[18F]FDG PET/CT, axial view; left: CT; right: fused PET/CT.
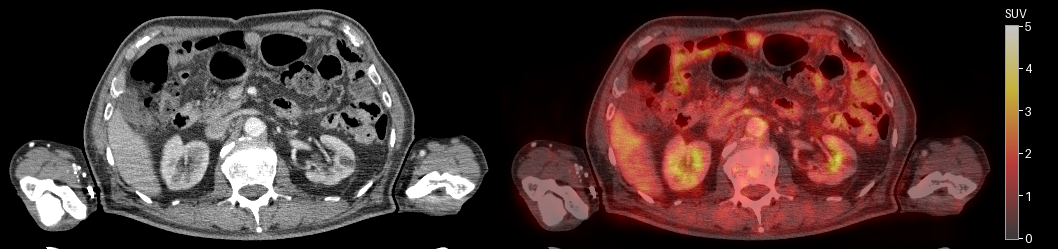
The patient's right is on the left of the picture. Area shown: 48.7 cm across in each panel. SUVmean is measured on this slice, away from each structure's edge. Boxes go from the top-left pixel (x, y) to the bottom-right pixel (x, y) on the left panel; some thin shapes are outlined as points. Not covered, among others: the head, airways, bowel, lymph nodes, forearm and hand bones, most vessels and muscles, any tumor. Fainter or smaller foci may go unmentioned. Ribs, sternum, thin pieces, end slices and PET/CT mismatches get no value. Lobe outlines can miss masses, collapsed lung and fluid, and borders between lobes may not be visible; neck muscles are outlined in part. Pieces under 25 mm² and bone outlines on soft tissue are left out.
The slice passes through the abdomen.
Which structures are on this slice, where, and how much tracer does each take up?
Gallbladder, (116, 89) to (143, 123), mean SUV 1.3. The left kidney is at (306, 135) to (354, 185), mean SUV 1.9. The right kidney is at (161, 136) to (208, 189), mean SUV 2.6. Liver (107, 110) to (160, 195): mean SUV 2.1. Pancreas (201, 92) to (239, 120): mean SUV 1.8. Stomach with its contents (258, 33) to (309, 68) and (206, 55) to (251, 82): mean SUV 0.4. Aorta, (244, 118) to (265, 135), mean SUV 2.1. IVC (206, 118) to (229, 138): mean SUV 1.6. The left paraspinal muscles are at (261, 198) to (336, 228), mean SUV 1.2. Right paraspinal muscles (172, 207) to (252, 229): mean SUV 1.3. The left psoas muscle is at (278, 161) to (289, 186). Right psoas muscle at (215, 169) to (226, 194). The left humerus is at (406, 172) to (474, 198), mean SUV 0.6. Right humerus, (20, 176) to (85, 218), mean SUV 0.5. Vertebrae (parts of two levels), (220, 143) to (232, 155) and (218, 149) to (289, 220), mean SUV 1.8. Right ribs: (110, 78) to (118, 97) and (104, 104) to (111, 118) and (107, 149) to (112, 165) and (136, 192) to (151, 202). Left ribs: (370, 66) to (380, 83) and (383, 92) to (391, 106) and (390, 130) to (394, 146) and (358, 183) to (371, 195) and (324, 196) to (337, 200).